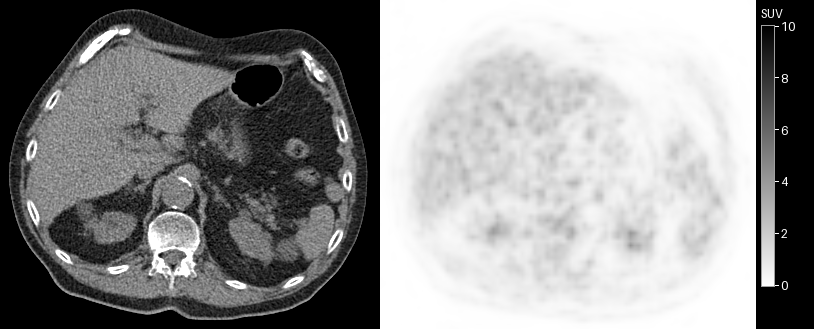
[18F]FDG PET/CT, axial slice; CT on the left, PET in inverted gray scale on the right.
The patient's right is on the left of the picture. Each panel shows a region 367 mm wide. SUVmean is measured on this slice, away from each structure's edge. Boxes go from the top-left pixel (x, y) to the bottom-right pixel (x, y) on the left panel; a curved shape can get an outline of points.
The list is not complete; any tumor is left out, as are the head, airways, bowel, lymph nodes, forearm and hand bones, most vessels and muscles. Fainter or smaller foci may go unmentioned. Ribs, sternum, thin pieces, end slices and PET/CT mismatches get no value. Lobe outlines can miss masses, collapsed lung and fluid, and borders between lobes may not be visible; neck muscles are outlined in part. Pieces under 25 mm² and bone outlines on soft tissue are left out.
Abdomen.
Left adrenal gland at (211, 185) to (229, 206). The right adrenal gland is at (128, 179) to (150, 192). The left kidney is at (228, 212) to (273, 261), SUVmean about 2.2, above the liver. Right kidney, (80, 207) to (135, 241), SUVmean about 2.1, above the liver. Liver, (31, 47) to (233, 223), SUVmean about 1.8. The pancreas is at (205, 127) to (227, 151) and (259, 201) to (275, 226). Spleen, (294, 204) to (333, 258), SUVmean about 1.6, similar to the liver. Stomach (228, 65) to (283, 107) and (231, 130) to (244, 160): SUVmean about 0.3, well below the liver. Aorta, (162, 178) to (193, 207), SUVmean about 1.4, below the liver. Inferior vena cava, (137, 159) to (163, 178), SUVmean about 1.1, below the liver. The portal and splenic vein is at (122, 135) to (160, 151) and (245, 196) to (261, 209), SUVmean about 1.2, below the liver. Left deep back muscles, (181, 272) to (253, 304), SUVmean about 0.8. The right deep back muscles are at (88, 270) to (166, 295), SUVmean about 0.8. Vertebrae (parts of two levels) (148, 212) to (198, 277) and (159, 264) to (170, 275) and (174, 265) to (186, 275): SUVmean about 2.0. Right ribs at (82, 47) to (92, 61) and (47, 90) to (59, 107) and (27, 139) to (36, 158) and (28, 201) to (38, 224) and (56, 250) to (70, 261) and (108, 265) to (127, 272). Left ribs at (336, 119) to (346, 140) and (344, 170) to (350, 189) and (328, 228) to (343, 252) and (285, 276) to (303, 286) and (227, 281) to (246, 288).